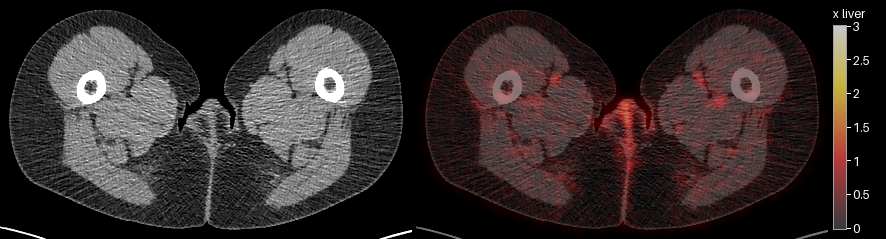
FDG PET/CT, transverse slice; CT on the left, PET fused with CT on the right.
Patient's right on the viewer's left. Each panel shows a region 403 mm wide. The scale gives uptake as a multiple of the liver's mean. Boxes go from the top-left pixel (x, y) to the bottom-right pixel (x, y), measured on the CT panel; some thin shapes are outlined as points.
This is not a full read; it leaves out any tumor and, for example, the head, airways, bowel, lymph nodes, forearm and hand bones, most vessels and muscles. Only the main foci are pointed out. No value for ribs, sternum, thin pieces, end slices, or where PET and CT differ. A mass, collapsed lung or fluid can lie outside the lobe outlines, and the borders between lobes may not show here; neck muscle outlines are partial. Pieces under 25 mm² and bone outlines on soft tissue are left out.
Upper thighs.
Left gluteus maximus, (271, 117) to (348, 204), mean uptake 0.2 times the liver's. The right gluteus maximus is at (66, 119) to (150, 201), mean uptake 0.2 times the liver's. Left femur (315, 67) to (344, 102): mean uptake 0.3 times the liver's. The right femur is at (76, 69) to (105, 104), mean uptake 0.3 times the liver's.